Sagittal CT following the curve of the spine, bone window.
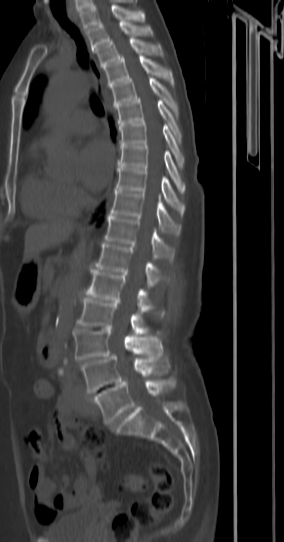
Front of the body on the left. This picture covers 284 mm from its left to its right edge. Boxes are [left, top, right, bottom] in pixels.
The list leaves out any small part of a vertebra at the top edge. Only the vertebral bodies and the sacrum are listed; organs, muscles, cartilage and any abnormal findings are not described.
[{"structure": "T1", "location": "[81, 9, 99, 26]"}, {"structure": "T2", "location": "[88, 28, 107, 45]"}, {"structure": "T3", "location": "[97, 45, 117, 64]"}, {"structure": "T4", "location": "[105, 62, 127, 83]"}, {"structure": "T5", "location": "[112, 81, 136, 103]"}, {"structure": "T6", "location": "[117, 102, 141, 123]"}, {"structure": "T7", "location": "[120, 124, 145, 142]"}, {"structure": "T8", "location": "[121, 146, 147, 167]"}, {"structure": "T9", "location": "[117, 168, 146, 190]"}, {"structure": "T10", "location": "[113, 193, 143, 215]"}, {"structure": "T11", "location": "[106, 218, 138, 243]"}, {"structure": "T12", "location": "[98, 246, 131, 271]"}, {"structure": "L1", "location": "[90, 272, 124, 299]"}, {"structure": "L2", "location": "[80, 299, 114, 326]"}, {"structure": "L3", "location": "[74, 329, 109, 358]"}, {"structure": "L4", "location": "[83, 357, 119, 391]"}, {"structure": "L5", "location": "[96, 385, 132, 421]"}, {"structure": "sacrum and coccyx", "location": "[114, 404, 194, 530]"}]